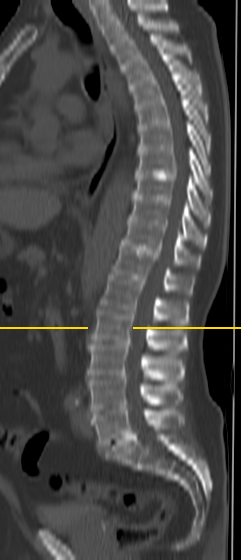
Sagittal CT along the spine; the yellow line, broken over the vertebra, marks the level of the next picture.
The line runs through the body of L2.
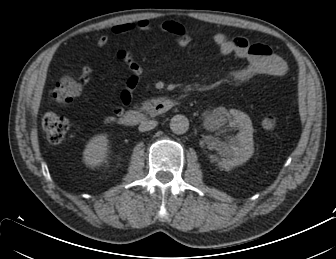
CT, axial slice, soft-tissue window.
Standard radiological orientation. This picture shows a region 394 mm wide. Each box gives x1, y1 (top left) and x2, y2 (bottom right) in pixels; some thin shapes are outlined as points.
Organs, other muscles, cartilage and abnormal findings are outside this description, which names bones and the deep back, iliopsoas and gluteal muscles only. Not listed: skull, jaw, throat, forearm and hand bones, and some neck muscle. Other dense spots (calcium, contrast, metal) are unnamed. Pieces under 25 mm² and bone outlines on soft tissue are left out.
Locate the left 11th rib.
At x1=286 y1=159 x2=290 y2=165.
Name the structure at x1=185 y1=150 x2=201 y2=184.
Left psoas.
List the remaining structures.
L2 vertebra: outline 162,140 173,141 181,147 182,167 179,175 185,183 202,194 188,188 176,191 170,184 164,188 157,184 149,188 140,184 126,187 148,175 150,148
Right psoas: x1=129 y1=146 x2=142 y2=177
Right 11th rib: x1=42 y1=163 x2=48 y2=178
Right deep back muscles: x1=96 y1=190 x2=157 y2=226
Left deep back muscles: x1=169 y1=193 x2=230 y2=229